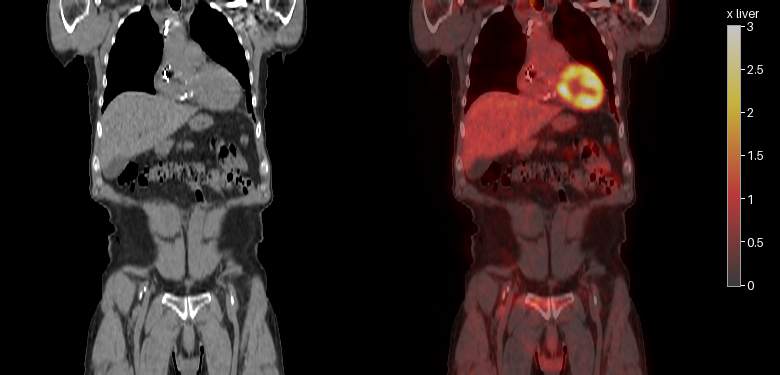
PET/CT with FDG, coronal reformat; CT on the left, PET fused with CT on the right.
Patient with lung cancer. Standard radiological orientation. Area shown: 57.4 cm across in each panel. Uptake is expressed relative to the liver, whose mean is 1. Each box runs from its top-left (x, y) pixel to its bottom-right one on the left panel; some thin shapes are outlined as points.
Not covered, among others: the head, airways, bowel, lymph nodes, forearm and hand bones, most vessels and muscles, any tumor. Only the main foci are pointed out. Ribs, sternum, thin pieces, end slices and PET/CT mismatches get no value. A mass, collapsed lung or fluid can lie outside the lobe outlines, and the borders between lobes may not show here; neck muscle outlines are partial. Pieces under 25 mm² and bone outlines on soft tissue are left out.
The plane lies in the front part of the trunk.
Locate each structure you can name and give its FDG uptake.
[{"structure": "gallbladder", "location": "(104, 156) to (127, 177)", "uptake": "mean uptake 0.3 times the liver's"}, {"structure": "liver", "location": "(100, 91) to (196, 171)", "uptake": "here 1.0 times the whole liver's mean"}, {"structure": "right middle lobe", "location": "(104, 62) to (158, 105)", "uptake": "mean uptake 0.2 times the liver's"}, {"structure": "left upper lobe", "location": "(190, 6) to (249, 90) and (246, 94) to (251, 111)", "uptake": "mean uptake 0.3 times the liver's"}, {"structure": "right upper lobe", "location": "(109, 9) to (162, 65)", "uptake": "mean uptake 0.2 times the liver's"}, {"structure": "pancreas", "location": "(184, 144) to (192, 149) and (178, 144) to (181, 146)"}, {"structure": "stomach", "location": "(188, 112) to (212, 130) and (156, 137) to (173, 155)", "uptake": "mean uptake 0.7 times the liver's"}, {"structure": "left thyroid lobe", "location": "(182, 0) to (184, 5)"}, {"structure": "myocardium", "location": "outline (201, 66) (220, 66) (221, 69) (226, 69) (227, 72) (231, 72) (234, 75) (240, 87) (240, 96) (234, 108) (208, 108) (207, 105) (201, 105) (200, 102) (194, 99) (188, 84) (197, 84) (203, 99) (208, 100) (209, 103) (214, 103) (215, 106) (225, 106) (226, 103) (231, 102) (234, 96) (232, 81) (221, 71) (208, 71) (204, 77) (198, 80) (196, 72)", "uptake": "mean uptake 1.7 times the liver's"}, {"structure": "right atrium", "location": "(153, 62) to (178, 96)", "uptake": "mean uptake 0.9 times the liver's"}, {"structure": "left ventricle", "location": "(190, 72) to (233, 105)", "uptake": "mean uptake 1.7 times the liver's"}, {"structure": "right ventricle", "location": "(174, 84) to (196, 102)", "uptake": "mean uptake 0.9 times the liver's"}, {"structure": "aorta", "location": "(164, 28) to (190, 77)", "uptake": "mean uptake 0.8 times the liver's"}, {"structure": "left femoral artery", "location": "(228, 284) to (237, 308)"}, {"structure": "right external iliac or femoral artery", "location": "(139, 281) to (147, 296)"}, {"structure": "left femoral vein", "location": "(227, 297) to (231, 308)"}, {"structure": "right femoral vein", "location": "(142, 291) to (149, 308)"}, {"structure": "pulmonary artery", "location": "(185, 44) to (203, 65)", "uptake": "mean uptake 0.8 times the liver's"}, {"structure": "right iliopsoas", "location": "(112, 275) to (136, 311)", "uptake": "mean uptake 0.3 times the liver's"}, {"structure": "left pubic bone", "location": "(188, 294) to (210, 318)", "uptake": "mean uptake 0.8 times the liver's"}, {"structure": "right pubic bone", "location": "(162, 294) to (186, 318)", "uptake": "mean uptake 1.0 times the liver's"}, {"structure": "left humerus", "location": "(265, 0) to (295, 24)", "uptake": "mean uptake 0.3 times the liver's"}, {"structure": "right humerus", "location": "(60, 0) to (89, 33)", "uptake": "mean uptake 0.3 times the liver's"}, {"structure": "left scapula", "location": "(255, 0) to (258, 2)"}, {"structure": "right scapula", "location": "(95, 0) to (100, 5)"}, {"structure": "right ribs", "location": "(130, 6) to (139, 15) and (118, 19) to (122, 27) and (112, 37) to (114, 43) and (105, 56) to (108, 65) and (103, 75) to (106, 86) and (99, 97) to (102, 105) and (97, 122) to (101, 136) and (93, 156) to (98, 168)"}, {"structure": "left ribs", "location": "(210, 3) to (220, 11) and (228, 19) to (231, 24) and (238, 37) to (241, 43) and (245, 53) to (249, 58) and (249, 72) to (252, 83) and (252, 97) to (255, 105) and (256, 122) to (260, 136) and (262, 159) to (267, 168)"}]
There is a focus of increased uptake in the chest, near the midline (peak uptake 1.6 times the liver's mean), at (168, 0) to (171, 5).